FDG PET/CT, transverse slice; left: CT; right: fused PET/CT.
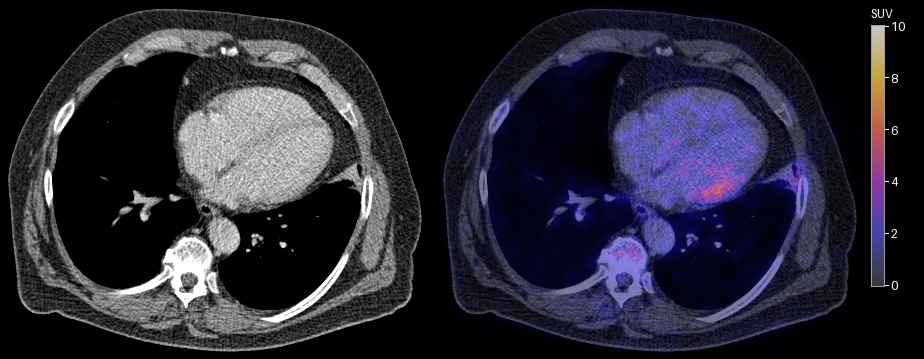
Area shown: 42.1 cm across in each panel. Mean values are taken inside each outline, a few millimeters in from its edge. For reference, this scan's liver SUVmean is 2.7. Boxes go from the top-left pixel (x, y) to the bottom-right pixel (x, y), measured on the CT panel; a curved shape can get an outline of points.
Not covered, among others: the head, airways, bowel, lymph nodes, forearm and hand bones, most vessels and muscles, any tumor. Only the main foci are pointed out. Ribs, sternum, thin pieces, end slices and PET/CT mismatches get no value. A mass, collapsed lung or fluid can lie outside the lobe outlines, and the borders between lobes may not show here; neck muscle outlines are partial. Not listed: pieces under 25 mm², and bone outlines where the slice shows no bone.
The slice passes through the chest.
Structures:
- Left lower lobe: (219, 187) to (360, 309); SUVmean about 0.6, well below the liver
- Right lower lobe: (53, 150) to (196, 286); SUVmean about 0.6, well below the liver
- Right middle lobe: (57, 53) to (195, 172); SUVmean about 0.3, well below the liver
- Left upper lobe: (313, 183) to (335, 194)
- Myocardium: outline (314, 115) (321, 118) (333, 133) (333, 151) (326, 168) (293, 199) (280, 203) (261, 202) (257, 199) (259, 196) (290, 186) (313, 168) (324, 154) (327, 135) (320, 126) (296, 126) (269, 145) (251, 152) (241, 162) (237, 159) (237, 149) (276, 121); SUVmean about 2.1, below the liver
- Left atrium: (204, 166) to (260, 205); SUVmean about 1.9, below the liver
- Right atrium: (176, 109) to (235, 182); SUVmean about 1.5, below the liver
- Left ventricle: (241, 126) to (326, 194); SUVmean about 2.3, similar to the liver
- Right ventricle: (214, 87) to (315, 149); SUVmean about 1.6, below the liver
- Aorta: (208, 218) to (240, 254); SUVmean about 1.6, below the liver
- Left deep back muscles: (191, 301) to (244, 331); SUVmean about 0.7
- Right deep back muscles: (117, 290) to (180, 319); SUVmean about 0.9
- Vertebrae (parts of two levels): (164, 236) to (210, 289) and (173, 286) to (206, 305); SUVmean about 2.3
- Right ribs: (54, 101) to (73, 132) and (45, 172) to (52, 206) and outline (165, 265) (171, 271) (167, 279) (141, 291) (120, 294) (120, 291) (140, 286) (160, 275)
- Left ribs: (339, 104) to (357, 126) and (362, 178) to (372, 217) and outline (345, 257) (338, 276) (317, 300) (286, 319) (276, 322) (261, 319) (275, 317) (301, 303) (324, 283) and (207, 273) to (216, 291)